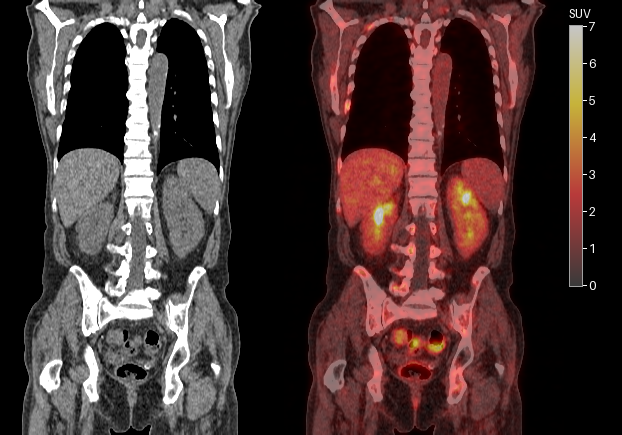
PET/CT with FDG, coronal slice; left: CT; right: fused PET/CT.
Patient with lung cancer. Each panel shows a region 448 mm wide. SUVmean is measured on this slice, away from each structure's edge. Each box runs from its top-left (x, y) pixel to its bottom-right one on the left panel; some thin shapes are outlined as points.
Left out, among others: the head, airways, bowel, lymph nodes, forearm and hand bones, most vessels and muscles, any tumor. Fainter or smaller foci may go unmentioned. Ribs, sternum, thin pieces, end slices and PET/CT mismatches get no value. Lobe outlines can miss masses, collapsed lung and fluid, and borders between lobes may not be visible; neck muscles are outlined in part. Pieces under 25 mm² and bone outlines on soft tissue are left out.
The plane lies in the back part of the trunk.
| Structure | Location | Uptake |
|---|---|---|
| left kidney | (162, 174) to (203, 254) | SUVmean about 3.3 |
| right kidney | (75, 202) to (112, 254) | SUVmean about 4.0 |
| liver | (56, 148) to (118, 226) | SUVmean about 2.6 |
| left lower lobe | (157, 45) to (217, 171) | SUVmean about 0.4 |
| right lower lobe | (58, 49) to (126, 162) | SUVmean about 0.4 |
| left upper lobe | (157, 19) to (206, 76) | SUVmean about 0.4 |
| right upper lobe | (76, 24) to (124, 53) | SUVmean about 0.5 |
| spleen | (176, 157) to (219, 213) | SUVmean about 1.9 |
| aorta | (148, 52) to (167, 138) | SUVmean about 1.6 |
| left deep back muscles | (145, 0) to (162, 18) | SUVmean about 1.3 |
| right deep back muscles | (117, 0) to (137, 21) | SUVmean about 1.0 |
| left gluteus maximus | (221, 347) to (228, 363) and (203, 416) to (210, 428) | - |
| right gluteus maximus | (35, 332) to (39, 340) | - |
| left gluteus medius | (192, 276) to (226, 355) | SUVmean about 1.0 |
| right gluteus medius | (38, 274) to (78, 359) | SUVmean about 1.0 |
| left psoas | outline (155, 199) (156, 215) (158, 216) (161, 237) (166, 249) (164, 260) (160, 256) (162, 247) (159, 245) (155, 233) (156, 221) (153, 209) | - |
| left iliacus | (173, 291) to (187, 301) | - |
| right psoas | (117, 201) to (123, 222) | - |
| left hip bone | outline (195, 266) (202, 266) (205, 271) (199, 277) (187, 306) (186, 342) (189, 357) (186, 363) (177, 371) (177, 376) (181, 382) (181, 389) (177, 394) (177, 398) (173, 402) (165, 404) (163, 402) (165, 371) (171, 352) (178, 340) (176, 332) (170, 327) (170, 304) (177, 306) (187, 301) (192, 288) (192, 285) (188, 282) (188, 277) | SUVmean about 1.8 |
| right ilium | (70, 264) to (100, 335) | SUVmean about 1.9 |
| right hip bone | (84, 347) to (97, 400) | SUVmean about 1.7 |
| sacrum | (98, 298) to (152, 327) | SUVmean about 1.8 |
| left femur | (212, 364) to (219, 376) | - |
| right femur | (40, 360) to (61, 393) | SUVmean about 0.6 |
| left scapula | outline (207, 13) (212, 13) (217, 17) (221, 13) (224, 13) (225, 15) (225, 21) (223, 24) (223, 50) (228, 61) (230, 62) (233, 77) (230, 104) (228, 106) (226, 106) (228, 97) (226, 91) (226, 82) (224, 78) (225, 62) (223, 55) (223, 34) (220, 24) (214, 20) (211, 20) (210, 15) and (237, 0) to (248, 5) | SUVmean about 1.8 |
| right scapula | outline (41, 0) (47, 0) (47, 5) (59, 21) (61, 22) (64, 21) (72, 21) (74, 22) (74, 23) (65, 23) (64, 25) (62, 25) (59, 28) (58, 33) (56, 36) (56, 48) (54, 56) (54, 65) (51, 75) (52, 89) (53, 90) (53, 108) (54, 109) (54, 113) (52, 113) (48, 108) (48, 97) (46, 91) (46, 79) (51, 70) (53, 56) (54, 55) (54, 49) (56, 46) (56, 28) (54, 27) (53, 24) (47, 18) (45, 13) (42, 10) (40, 10) (39, 8) (37, 8) (37, 6) (40, 3) | SUVmean about 1.6 |
| vertebrae (parts of 17 levels) | (139, 0) to (142, 8) and (137, 13) to (145, 21) and (121, 19) to (128, 25) and (131, 19) to (158, 31) and (131, 32) to (135, 42) and (143, 32) to (150, 48) and (127, 49) to (148, 65) and (129, 66) to (146, 80) and (127, 79) to (144, 93) and (127, 94) to (145, 108) and (127, 109) to (147, 123) and (124, 122) to (148, 140) and (124, 141) to (150, 155) and (124, 159) to (152, 173) and (124, 178) to (152, 196) and (126, 199) to (151, 216) and (122, 223) to (130, 233) and (145, 223) to (151, 233) and (107, 242) to (130, 260) and (145, 246) to (156, 256) and (110, 261) to (128, 278) and (145, 262) to (159, 278) and (105, 277) to (125, 295) and (120, 287) to (158, 306) | SUVmean about 1.9 |
| right ribs | outline (106, 17) (114, 17) (115, 19) (119, 19) (119, 23) (113, 23) (112, 21) (101, 21) (100, 23) (96, 23) (95, 25) (91, 25) (90, 27) (86, 27) (84, 29) (89, 22) (95, 21) (96, 19) (105, 19) and (121, 30) to (127, 36) and (72, 36) to (81, 46) and (126, 43) to (130, 53) and (68, 51) to (74, 59) and (65, 66) to (70, 76) and (63, 82) to (69, 95) and (60, 99) to (65, 113) and (56, 126) to (60, 140) and (54, 157) to (56, 171) and (52, 197) to (55, 211) | - |
| left ribs | (174, 11) to (191, 20) and (159, 19) to (165, 25) and (197, 30) to (205, 40) and (151, 36) to (155, 40) and (204, 47) to (210, 57) and (207, 62) to (213, 70) and (209, 77) to (214, 87) and (210, 94) to (216, 106) and (213, 112) to (217, 126) and (216, 137) to (220, 149) and (220, 165) to (222, 181) and (214, 201) to (217, 213) | - |
Increased uptake in or close to the left kidney lies at (172, 182) to (191, 205), (181, 212) to (186, 218) and (182, 229) to (187, 237); brightest of these: peak over SUV 7, where the scale ends. Increased uptake in or close to the right kidney lies at (88, 202) to (108, 233); peak over SUV 7, where the scale ends.
There is increased uptake outside the named organs at (145, 343) to (158, 350) (peak SUV 5.8 in this picture). Uptake is also increased at (127, 339) to (133, 348) (peak SUV 5.2 in this picture).